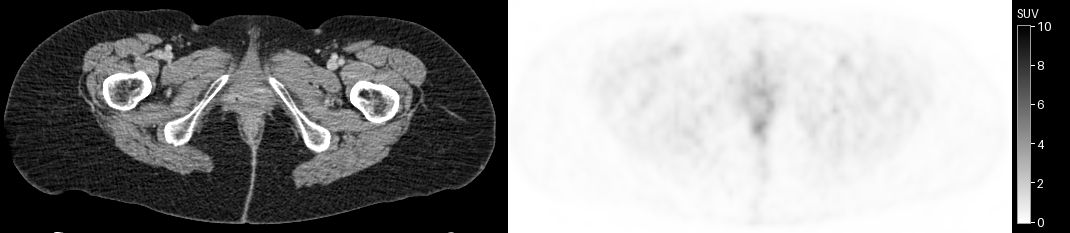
PET/CT with FDG, axial slice; left: CT; right: PET, darker meaning more uptake.
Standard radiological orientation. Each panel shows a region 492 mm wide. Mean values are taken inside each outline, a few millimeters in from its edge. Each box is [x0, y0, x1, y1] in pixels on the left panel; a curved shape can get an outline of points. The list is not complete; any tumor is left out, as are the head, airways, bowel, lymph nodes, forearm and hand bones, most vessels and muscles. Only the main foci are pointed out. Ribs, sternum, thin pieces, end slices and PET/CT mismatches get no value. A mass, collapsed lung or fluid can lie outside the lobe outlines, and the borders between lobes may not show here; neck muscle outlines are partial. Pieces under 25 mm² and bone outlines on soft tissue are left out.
The slice passes through the pelvis.
| Structure | Location | Uptake |
|---|---|---|
| left gluteus maximus | [297, 127, 397, 186] | SUVmean 0.6 |
| right gluteus maximus | [103, 116, 210, 171] | SUVmean 0.6 |
| left iliopsoas | [343, 62, 368, 81] | SUVmean 0.9 |
| right iliopsoas | [137, 58, 157, 74] | SUVmean 1.0 |
| left inferior pubic (ischiopubic) ramus and ischium | outline 268,76 282,84 304,118 328,131 330,140 325,149 314,150 304,143 294,116 269,83 | SUVmean 0.8 |
| right inferior pubic (ischiopubic) ramus and ischium | outline 224,75 228,75 227,81 200,110 190,138 182,144 169,143 164,135 166,124 187,116 203,100 212,84 | SUVmean 1.1 |
| left femur | [350, 80, 398, 122] | SUVmean 0.8 |
| right femur | [103, 71, 151, 110] | SUVmean 0.7 |